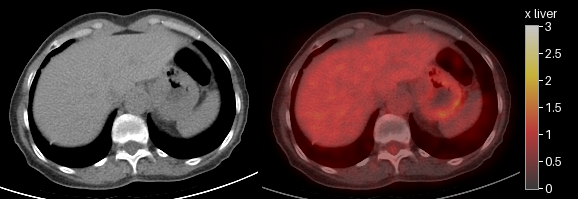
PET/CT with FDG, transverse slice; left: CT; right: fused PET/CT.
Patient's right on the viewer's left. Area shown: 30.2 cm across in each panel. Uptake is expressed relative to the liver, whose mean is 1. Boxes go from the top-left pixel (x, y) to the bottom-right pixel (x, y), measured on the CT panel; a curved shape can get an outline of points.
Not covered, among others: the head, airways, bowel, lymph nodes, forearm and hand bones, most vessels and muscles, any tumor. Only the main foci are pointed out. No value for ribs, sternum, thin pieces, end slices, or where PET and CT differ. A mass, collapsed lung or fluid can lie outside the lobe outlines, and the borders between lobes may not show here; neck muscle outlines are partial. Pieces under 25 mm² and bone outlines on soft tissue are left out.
Lower chest and upper abdomen.
Liver (34, 31) to (182, 143): here 1.0 times the whole liver's mean. Left lower lobe, outline (194, 42) (204, 43) (227, 68) (234, 97) (234, 114) (231, 127) (218, 146) (191, 158) (176, 158) (153, 142) (148, 128) (148, 115) (160, 132) (173, 138) (188, 139) (209, 128) (221, 108) (215, 70) (211, 61), mean uptake 0.4 times the liver's. Right lower lobe, outline (29, 105) (33, 124) (40, 135) (48, 143) (65, 148) (86, 146) (94, 141) (115, 110) (111, 120) (108, 151) (101, 159) (85, 167) (68, 167) (47, 158) (34, 141) (28, 118) and (29, 70) to (40, 103) and (41, 48) to (60, 67), mean uptake 0.4 times the liver's. Right middle lobe at (59, 39) to (72, 49). Spleen: (176, 104) to (209, 133). The stomach is at (147, 64) to (199, 118), mean uptake 0.8 times the liver's. The aorta is at (124, 93) to (147, 114), mean uptake 0.7 times the liver's. Left deep back muscles (138, 160) to (183, 174): mean uptake 0.3 times the liver's. Right deep back muscles, (83, 162) to (130, 180), mean uptake 0.3 times the liver's. The vertebra is at (113, 115) to (147, 142) and outline (138, 151) (147, 151) (151, 154) (152, 158) (146, 155) (140, 157) (135, 163) (135, 171) (132, 164) (127, 159) (118, 157) (120, 154) (133, 156). Right ribs: (28, 72) to (34, 87) and (24, 111) to (28, 128) and (33, 146) to (45, 161) and (96, 159) to (105, 165) and (60, 167) to (73, 173). The left ribs are at (220, 55) to (230, 69) and (236, 96) to (239, 112) and (220, 132) to (232, 149) and (157, 149) to (165, 156) and (186, 158) to (200, 164).